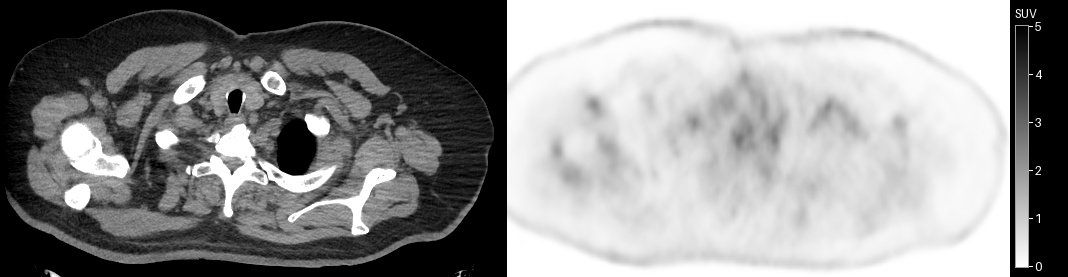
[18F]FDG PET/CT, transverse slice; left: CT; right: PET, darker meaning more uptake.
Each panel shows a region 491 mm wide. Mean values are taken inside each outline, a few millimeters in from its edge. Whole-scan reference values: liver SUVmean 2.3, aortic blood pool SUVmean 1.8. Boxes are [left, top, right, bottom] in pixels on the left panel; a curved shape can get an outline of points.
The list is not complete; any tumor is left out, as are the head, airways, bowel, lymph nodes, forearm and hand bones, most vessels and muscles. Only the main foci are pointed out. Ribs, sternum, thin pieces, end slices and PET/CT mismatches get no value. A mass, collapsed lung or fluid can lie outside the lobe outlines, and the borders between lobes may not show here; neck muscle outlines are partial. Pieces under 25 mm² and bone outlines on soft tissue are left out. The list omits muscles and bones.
Level of the thoracic inlet.
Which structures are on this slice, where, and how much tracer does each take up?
The left upper lobe is at [278, 122, 316, 174], SUVmean about 0.7, well below the liver. Left thyroid lobe, [237, 78, 263, 109], SUVmean about 1.7, below the liver. Right thyroid lobe [211, 79, 236, 115]: SUVmean about 1.7, below the liver.